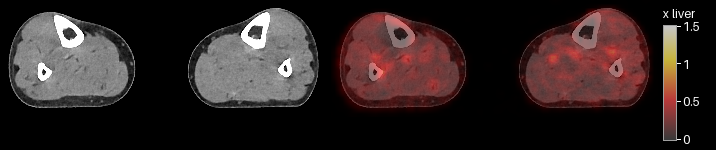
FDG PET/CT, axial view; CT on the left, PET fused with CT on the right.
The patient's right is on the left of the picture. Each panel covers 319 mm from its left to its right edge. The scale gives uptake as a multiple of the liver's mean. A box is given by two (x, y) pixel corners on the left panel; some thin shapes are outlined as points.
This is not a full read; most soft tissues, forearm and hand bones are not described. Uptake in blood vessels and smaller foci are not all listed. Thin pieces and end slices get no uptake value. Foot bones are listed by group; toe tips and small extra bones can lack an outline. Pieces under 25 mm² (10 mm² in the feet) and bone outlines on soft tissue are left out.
Lower legs.
Left fibula at (278, 59)-(293, 76). Right fibula at (37, 62)-(51, 79). Left tibia, (241, 11)-(270, 49), mean uptake 0.1 times the liver's. The right tibia is at (54, 14)-(84, 47), mean uptake 0.1 times the liver's.